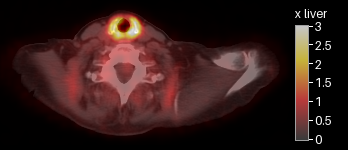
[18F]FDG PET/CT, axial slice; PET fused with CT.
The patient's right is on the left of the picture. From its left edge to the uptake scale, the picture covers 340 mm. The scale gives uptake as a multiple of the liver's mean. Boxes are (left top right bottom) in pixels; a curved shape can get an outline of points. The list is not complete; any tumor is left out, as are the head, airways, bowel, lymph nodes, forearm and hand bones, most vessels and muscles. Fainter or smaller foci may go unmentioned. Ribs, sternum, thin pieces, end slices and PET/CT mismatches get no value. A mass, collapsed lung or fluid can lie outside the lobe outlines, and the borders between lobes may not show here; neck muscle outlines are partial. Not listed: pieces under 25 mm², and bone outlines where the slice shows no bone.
The slice passes through the thoracic inlet.
| Structure | Location | Uptake |
|---|---|---|
| left deep back muscles | (128 86 149 114) | mean uptake 0.6 times the liver's |
| right deep back muscles | (94 84 117 110) | mean uptake 0.5 times the liver's |
| left clavicle | (215 53 247 68) | - |
| left scapula | outline 249,55 252,56 253,67 257,72 253,78 243,85 232,89 247,71 | - |
| vertebrae (parts of three levels) | (102 44 144 58) and (93 55 154 74) and outline 96,72 112,72 122,84 127,83 133,75 143,72 151,73 155,80 137,83 122,104 115,87 106,81 93,81 92,75 | mean uptake 0.8 times the liver's |
| left rib | (153 73 168 79) | - |
There is a focus of increased uptake in the lower neck, near the midline (peak over 3 x liver, where the scale ends), at (108 17 141 40).